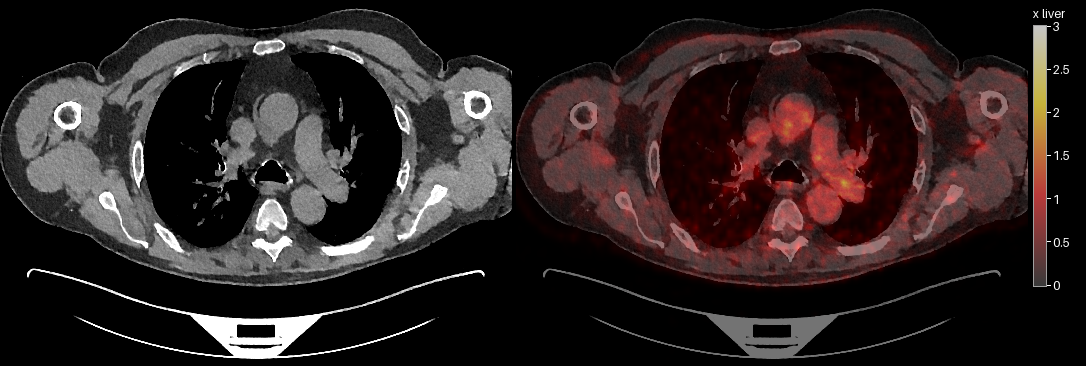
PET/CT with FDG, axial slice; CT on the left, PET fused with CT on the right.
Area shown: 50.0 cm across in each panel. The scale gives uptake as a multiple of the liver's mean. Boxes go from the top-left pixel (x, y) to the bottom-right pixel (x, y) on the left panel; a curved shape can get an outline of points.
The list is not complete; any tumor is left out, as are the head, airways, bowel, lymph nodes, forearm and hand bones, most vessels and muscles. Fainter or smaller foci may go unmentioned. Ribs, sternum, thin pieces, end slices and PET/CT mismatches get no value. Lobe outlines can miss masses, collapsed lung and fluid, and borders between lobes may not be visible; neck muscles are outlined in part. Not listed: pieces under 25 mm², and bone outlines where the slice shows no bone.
Thoracic level.
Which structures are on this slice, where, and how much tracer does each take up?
Outlined structures:
- Left lower lobe: (308, 202) to (372, 245); mean uptake 0.3 times the liver's
- Left upper lobe: (293, 53) to (401, 224); mean uptake 0.2 times the liver's
- Right upper lobe: (144, 60) to (257, 247); mean uptake 0.2 times the liver's
- Aorta: (261, 93) to (297, 133) and (292, 186) to (324, 224); mean uptake 0.9 times the liver's
- Pulmonary artery: (295, 115) to (340, 197); mean uptake 1.0 times the liver's
- Left deep back muscles: (280, 246) to (317, 268); mean uptake 0.3 times the liver's
- Right deep back muscles: (229, 249) to (270, 270); mean uptake 0.3 times the liver's
- Left humerus: (464, 90) to (492, 118); mean uptake 0.3 times the liver's
- Right humerus: (53, 100) to (80, 129); mean uptake 0.2 times the liver's
- Left scapula: outline (436, 185) (444, 186) (447, 189) (446, 195) (435, 204) (427, 206) (410, 236) (399, 238) (399, 235) (413, 227)
- Right scapula: outline (103, 192) (111, 192) (126, 233) (132, 239) (146, 242) (146, 247) (139, 242) (132, 241) (121, 227) (120, 219) (115, 212) (107, 210) (101, 205) (100, 196)
- Sternum: (253, 39) to (284, 54)
- Vertebra: (255, 200) to (287, 230) and (252, 237) to (291, 260); mean uptake 0.6 times the liver's
- Right ribs: (175, 64) to (188, 74) and (132, 141) to (142, 186) and (155, 223) to (182, 251)
- Left ribs: (348, 52) to (362, 62) and (394, 104) to (408, 133) and (397, 161) to (408, 191) and (315, 237) to (373, 254)